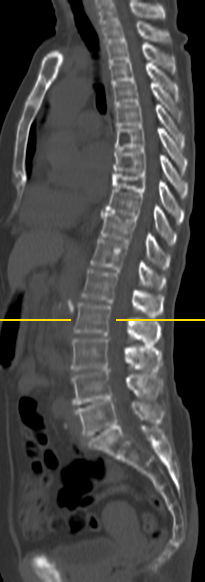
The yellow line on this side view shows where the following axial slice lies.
The line runs through the body of L2.
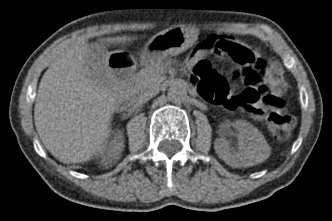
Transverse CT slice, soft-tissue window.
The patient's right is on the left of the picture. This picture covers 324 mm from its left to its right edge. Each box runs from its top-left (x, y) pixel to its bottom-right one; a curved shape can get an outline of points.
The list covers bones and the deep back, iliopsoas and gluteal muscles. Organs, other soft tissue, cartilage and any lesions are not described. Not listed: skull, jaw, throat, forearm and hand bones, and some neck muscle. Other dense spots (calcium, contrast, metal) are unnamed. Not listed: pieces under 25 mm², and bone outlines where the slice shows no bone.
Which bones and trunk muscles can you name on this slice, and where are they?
[{"structure": "L2 vertebra", "location": "outline (165, 106) (184, 110) (190, 130) (188, 146) (195, 154) (208, 158) (172, 160) (170, 182) (165, 159) (134, 157) (151, 145) (152, 114)"}, {"structure": "left 10th rib", "location": "(300, 87) to (307, 106)"}, {"structure": "left 11th rib", "location": "(292, 137) to (302, 151)"}, {"structure": "left 12th rib", "location": "(251, 171) to (265, 177)"}, {"structure": "right 10th rib", "location": "(28, 86) to (34, 99)"}, {"structure": "right 11th rib", "location": "(34, 140) to (44, 156)"}, {"structure": "right 12th rib", "location": "(69, 171) to (85, 177)"}, {"structure": "left deep back muscles", "location": "(175, 164) to (245, 200)"}, {"structure": "right deep back muscles", "location": "(92, 166) to (164, 200)"}, {"structure": "left psoas", "location": "(195, 114) to (210, 149)"}, {"structure": "right psoas", "location": "(128, 115) to (144, 148)"}]